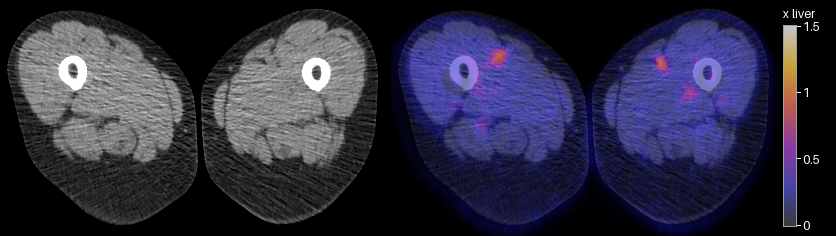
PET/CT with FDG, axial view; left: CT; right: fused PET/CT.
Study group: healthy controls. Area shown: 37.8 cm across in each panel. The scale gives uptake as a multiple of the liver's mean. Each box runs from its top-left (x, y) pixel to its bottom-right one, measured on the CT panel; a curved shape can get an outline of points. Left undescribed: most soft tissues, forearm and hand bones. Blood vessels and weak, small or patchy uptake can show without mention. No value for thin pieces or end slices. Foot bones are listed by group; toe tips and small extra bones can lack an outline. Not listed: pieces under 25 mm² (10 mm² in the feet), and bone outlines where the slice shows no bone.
Thigh level.
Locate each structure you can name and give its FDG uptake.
Left femur, (302, 57) to (330, 91), mean uptake 0.3 times the liver's. Right femur, (59, 55) to (86, 90), mean uptake 0.3 times the liver's.